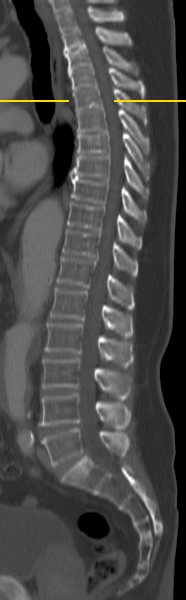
The yellow line on this side view shows where the following axial slice lies.
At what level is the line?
Level: T5.
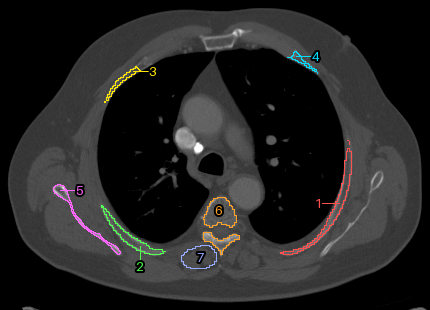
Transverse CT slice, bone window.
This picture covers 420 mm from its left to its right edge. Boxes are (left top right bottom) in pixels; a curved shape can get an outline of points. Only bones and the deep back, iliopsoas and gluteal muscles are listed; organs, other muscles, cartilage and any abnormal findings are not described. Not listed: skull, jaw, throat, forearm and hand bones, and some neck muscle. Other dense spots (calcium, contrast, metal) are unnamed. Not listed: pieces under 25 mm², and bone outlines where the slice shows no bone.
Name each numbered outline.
1: left 5th rib
2: right 5th rib
3: right 4th rib
4: left 4th rib
5: right scapula
6: T5 vertebra
7: right deep back muscles
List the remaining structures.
Sternum: (202 30 237 50)
Left scapula: outline 378,171 382,172 383,178 371,192 366,207 343,235 321,255 327,244 345,230 367,203 370,181
Left deep back muscles: (226 245 257 267)